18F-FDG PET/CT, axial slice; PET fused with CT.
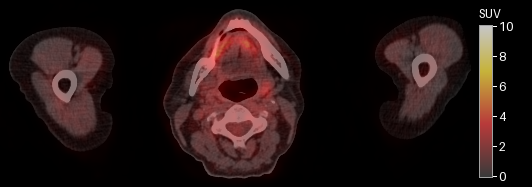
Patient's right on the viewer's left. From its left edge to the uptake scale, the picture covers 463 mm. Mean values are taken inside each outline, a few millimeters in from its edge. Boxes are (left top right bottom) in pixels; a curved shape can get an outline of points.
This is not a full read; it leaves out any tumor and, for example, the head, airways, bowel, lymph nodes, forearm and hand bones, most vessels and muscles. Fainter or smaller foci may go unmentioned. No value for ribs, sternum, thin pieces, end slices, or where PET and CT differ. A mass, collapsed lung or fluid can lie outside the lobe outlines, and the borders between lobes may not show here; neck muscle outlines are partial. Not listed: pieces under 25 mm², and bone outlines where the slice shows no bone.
Level of the middle cervical spine.
The left humerus is at (412 53 436 86), SUVmean 1.0. The right humerus is at (53 70 76 102), SUVmean 0.7. The cervical vertebra is at (208 104 267 146), SUVmean 1.9.
There is a focus of increased uptake at the level of the middle of the neck, over 4 cm in front of the spine (peak SUV 4.7 in this picture), at (211 39 231 60). A focus of increased uptake lies at the level of the middle of the neck, over 4 cm in front of the spine, near the midline, at (240 39 252 48); peak SUV 4.3 in this picture.